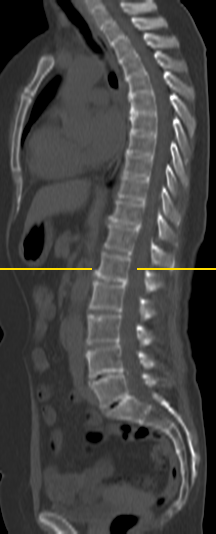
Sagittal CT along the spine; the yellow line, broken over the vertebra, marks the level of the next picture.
The slice is at L1.
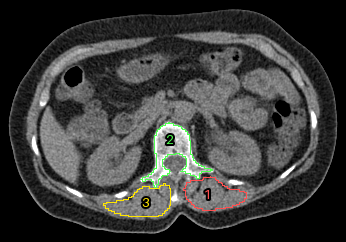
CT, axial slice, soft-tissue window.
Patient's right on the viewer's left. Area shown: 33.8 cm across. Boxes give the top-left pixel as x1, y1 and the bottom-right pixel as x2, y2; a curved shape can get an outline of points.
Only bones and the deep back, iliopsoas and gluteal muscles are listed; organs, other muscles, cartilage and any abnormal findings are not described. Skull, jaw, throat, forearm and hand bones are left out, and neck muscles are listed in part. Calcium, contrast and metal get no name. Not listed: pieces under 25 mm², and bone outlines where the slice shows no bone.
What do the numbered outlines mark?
1: left deep back muscles
2: L1 vertebra
3: right deep back muscles
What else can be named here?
Left 10th rib: x1=311 y1=111 x2=315 y2=127
Left 11th rib: x1=282 y1=165 x2=295 y2=176
Left 12th rib: x1=230 y1=180 x2=242 y2=184
Right 10th rib: x1=33 y1=135 x2=38 y2=153
Right 11th rib: x1=66 y1=186 x2=81 y2=196
Right 12th rib: x1=114 y1=192 x2=125 y2=196